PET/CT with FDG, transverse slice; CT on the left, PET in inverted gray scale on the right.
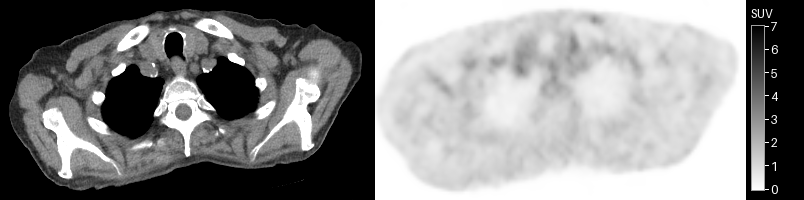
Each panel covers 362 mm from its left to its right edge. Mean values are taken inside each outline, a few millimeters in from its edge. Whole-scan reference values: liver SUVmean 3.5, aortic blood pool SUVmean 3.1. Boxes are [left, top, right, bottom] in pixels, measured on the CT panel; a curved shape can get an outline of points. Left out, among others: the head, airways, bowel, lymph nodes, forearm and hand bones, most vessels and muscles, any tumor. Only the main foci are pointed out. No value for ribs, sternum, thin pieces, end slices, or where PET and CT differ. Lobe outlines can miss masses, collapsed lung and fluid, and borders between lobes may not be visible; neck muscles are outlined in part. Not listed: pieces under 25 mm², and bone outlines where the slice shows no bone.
Lower neck and top of the chest.
[{"structure": "left upper lobe", "location": "[199, 59, 256, 118]", "uptake": "SUVmean 0.6, well below the liver"}, {"structure": "right upper lobe", "location": "[103, 66, 161, 136]", "uptake": "SUVmean 0.5, well below the liver"}, {"structure": "left thyroid lobe", "location": "[173, 27, 195, 57]"}, {"structure": "right thyroid lobe", "location": "[152, 27, 172, 58]"}, {"structure": "left deep back muscles", "location": "[191, 124, 217, 149]", "uptake": "SUVmean 1.5"}, {"structure": "right deep back muscles", "location": "[154, 129, 181, 155]", "uptake": "SUVmean 1.4"}, {"structure": "left clavicle", "location": "[198, 19, 232, 39]", "uptake": "SUVmean 0.8"}, {"structure": "right clavicle", "location": "[117, 26, 147, 51]", "uptake": "SUVmean 0.9"}, {"structure": "left humerus", "location": "[303, 67, 320, 84]"}, {"structure": "left scapula", "location": "[273, 78, 319, 149]", "uptake": "SUVmean 1.0"}, {"structure": "right scapula", "location": "outline 51,108 59,109 70,129 102,155 82,147 75,148 70,155 68,177 59,173 61,158 57,135 43,121 44,112", "uptake": "SUVmean 1.2"}, {"structure": "vertebrae (parts of two levels)", "location": "[164, 76, 198, 101] and outline 186,101 194,101 212,119 199,121 190,130 187,154 182,132 161,122 168,112 168,105 175,102 178,102 174,115 186,121 192,114", "uptake": "SUVmean 1.9"}, {"structure": "right ribs", "location": "[112, 65, 124, 76] and [93, 93, 105, 104] and [155, 99, 165, 114] and [90, 119, 107, 133] and [139, 143, 150, 146]"}, {"structure": "left ribs", "location": "[228, 55, 243, 65] and [255, 79, 265, 90] and [198, 95, 212, 109] and [256, 103, 272, 118]"}]